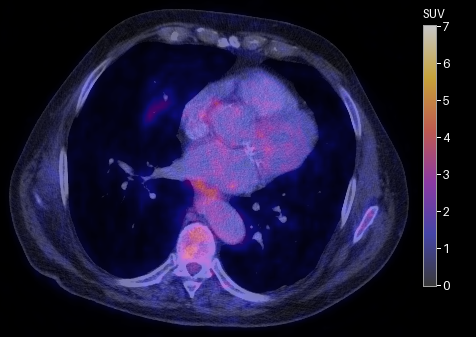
18F-FDG PET/CT, axial slice; PET fused with CT.
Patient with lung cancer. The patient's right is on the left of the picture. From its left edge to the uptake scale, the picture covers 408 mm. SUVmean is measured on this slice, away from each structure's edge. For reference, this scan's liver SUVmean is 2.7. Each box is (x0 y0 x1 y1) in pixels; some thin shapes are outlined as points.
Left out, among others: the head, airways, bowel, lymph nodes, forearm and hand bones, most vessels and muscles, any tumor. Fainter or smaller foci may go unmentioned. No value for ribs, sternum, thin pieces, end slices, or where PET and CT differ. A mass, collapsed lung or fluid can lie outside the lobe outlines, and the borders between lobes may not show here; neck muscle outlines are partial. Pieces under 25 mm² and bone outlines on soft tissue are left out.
Chest.
Left lower lobe (221 168 351 291): SUVmean about 0.6, well below the liver. The right lower lobe is at (68 123 191 276), SUVmean about 0.5, well below the liver. Right middle lobe (75 43 233 137): SUVmean about 0.6, well below the liver. Left upper lobe outline 268,60 308,66 333,89 347,109 353,129 353,167 334,168 297,184 274,184 283,177 296,174 309,161 320,144 322,126 294,80 268,64: SUVmean about 0.5, well below the liver. Myocardium, (254 108 321 179), SUVmean about 1.8, below the liver. Left atrium (183 142 260 191): SUVmean about 1.9, below the liver. Right atrium (178 85 217 139): SUVmean about 1.8, below the liver. Left ventricle, (246 123 305 170), SUVmean about 2.0, below the liver. Right ventricle (218 69 299 116): SUVmean about 1.6, below the liver. The aorta is at (198 198 245 245) and (209 105 248 142), SUVmean about 2.0, below the liver. Left deep back muscles, (197 285 237 310), SUVmean about 1.1. The right deep back muscles are at (144 283 184 302), SUVmean about 1.1. Left scapula: outline 371,207 377,208 376,213 361,236 355,241 355,232 365,213. Sternum at (219 37 238 46). Vertebrae (parts of two levels): (165 223 214 282) and (183 280 200 296). Right ribs: outline 106,60 107,64 96,78 77,111 78,98 89,75 and (60 149 67 207) and outline 172,254 175,256 174,265 157,282 129,286 117,281 147,275 163,265. Left ribs at outline 342,88 347,92 356,108 361,126 359,136 355,134 348,108 343,99 and (342 178 354 227) and outline 216,259 235,284 267,299 251,300 225,289 212,269.
There is a focus of increased uptake in the chest, near the midline, next to the left atrium (peak SUV 4.1 in this picture), at (197 184 213 192).